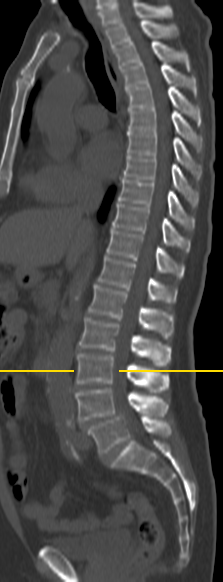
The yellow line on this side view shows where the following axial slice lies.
The line crosses the L3 vertebral body.
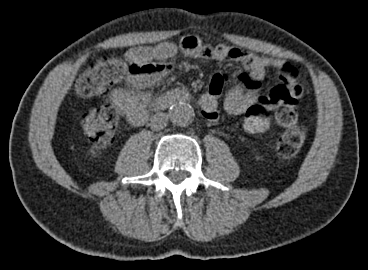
CT, axial slice, soft-tissue window.
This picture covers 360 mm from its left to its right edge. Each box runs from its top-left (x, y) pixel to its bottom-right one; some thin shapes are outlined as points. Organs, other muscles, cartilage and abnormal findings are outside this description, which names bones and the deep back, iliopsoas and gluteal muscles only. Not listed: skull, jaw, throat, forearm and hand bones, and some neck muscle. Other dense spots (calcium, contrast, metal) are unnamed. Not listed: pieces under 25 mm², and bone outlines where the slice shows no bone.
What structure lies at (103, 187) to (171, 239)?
Right deep back muscles.
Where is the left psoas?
At (205, 137) to (236, 182).
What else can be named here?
Right psoas: (117, 130) to (153, 174)
L3 vertebra: outline (169, 135) (193, 138) (201, 152) (199, 171) (202, 176) (227, 187) (222, 189) (200, 182) (192, 191) (190, 186) (185, 186) (179, 194) (179, 217) (167, 186) (157, 188) (154, 182) (123, 182) (123, 178) (141, 177) (151, 171) (158, 143)
Left deep back muscles: (185, 190) to (245, 239)